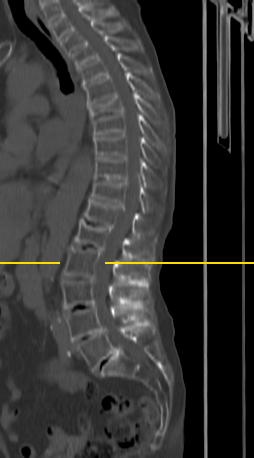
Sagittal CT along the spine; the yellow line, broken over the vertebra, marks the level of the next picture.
The line crosses the L2 vertebral body.
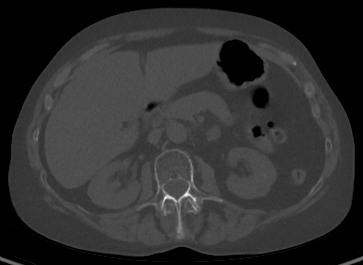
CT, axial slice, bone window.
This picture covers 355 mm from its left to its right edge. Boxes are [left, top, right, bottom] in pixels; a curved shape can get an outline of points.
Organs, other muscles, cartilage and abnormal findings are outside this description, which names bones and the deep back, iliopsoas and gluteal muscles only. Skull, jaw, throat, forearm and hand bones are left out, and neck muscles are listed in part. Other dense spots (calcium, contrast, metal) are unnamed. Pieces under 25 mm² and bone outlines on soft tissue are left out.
[{"structure": "part of L1", "location": "[184, 199, 195, 212] and [164, 203, 172, 214] and [177, 224, 183, 238]"}, {"structure": "L2 vertebra", "location": "outline 173,149 188,156 194,186 201,193 220,200 204,199 196,211 189,196 182,198 179,223 172,199 163,202 160,212 152,204 140,207 158,190 156,158"}, {"structure": "left deep back muscles", "location": "[187, 205, 252, 244]"}, {"structure": "right deep back muscles", "location": "[104, 212, 173, 244]"}, {"structure": "left psoas", "location": "[198, 160, 216, 191]"}, {"structure": "right psoas", "location": "[141, 166, 151, 196]"}, {"structure": "right rib", "location": "[33, 130, 38, 141]"}, {"structure": "left ribs", "location": "[313, 107, 319, 116] and [325, 139, 331, 151] and [310, 179, 321, 194]"}]